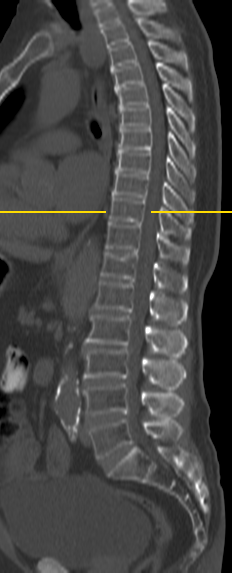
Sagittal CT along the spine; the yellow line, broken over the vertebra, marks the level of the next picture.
The slice is at T10.
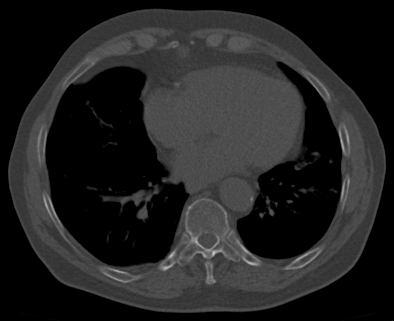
CT, axial slice, bone window.
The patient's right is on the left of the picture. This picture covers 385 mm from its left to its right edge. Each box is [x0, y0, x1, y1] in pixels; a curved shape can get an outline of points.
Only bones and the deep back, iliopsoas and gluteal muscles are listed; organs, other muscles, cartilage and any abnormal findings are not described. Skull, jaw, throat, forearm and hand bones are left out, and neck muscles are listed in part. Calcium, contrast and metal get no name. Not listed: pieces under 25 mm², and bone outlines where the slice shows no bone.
Anatomy:
- Part of T9: [205, 261, 213, 283]
- T10: [179, 199, 239, 266]
- Left rib 6: [305, 73, 330, 101]
- Left rib 7: [339, 125, 349, 156]
- Left rib 8: [340, 176, 349, 210]
- Left rib 9: outline 316,248 321,248 321,250 309,263 293,269 282,269 295,261 297,257
- Left rib 10: [229, 232, 259, 265]
- Right rib 6: [62, 59, 93, 87]
- Right rib 7: [37, 128, 45, 166]
- Right rib 8: [43, 193, 70, 243]
- Right rib 9: [102, 267, 141, 283]
- Right rib 10: [160, 251, 176, 270]
- Left paraspinal muscles: [216, 261, 270, 287]
- Right paraspinal muscles: [145, 262, 201, 293]